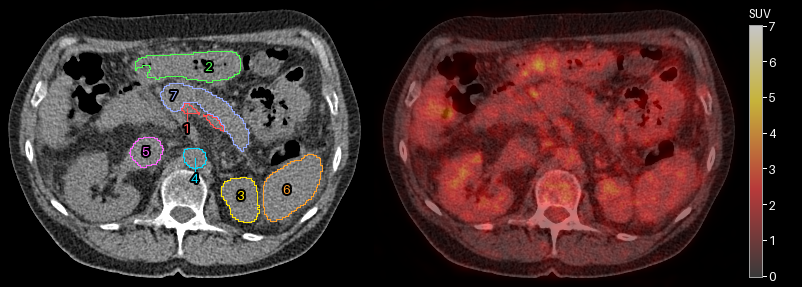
[18F]FDG PET/CT, transverse slice; CT on the left, PET fused with CT on the right.
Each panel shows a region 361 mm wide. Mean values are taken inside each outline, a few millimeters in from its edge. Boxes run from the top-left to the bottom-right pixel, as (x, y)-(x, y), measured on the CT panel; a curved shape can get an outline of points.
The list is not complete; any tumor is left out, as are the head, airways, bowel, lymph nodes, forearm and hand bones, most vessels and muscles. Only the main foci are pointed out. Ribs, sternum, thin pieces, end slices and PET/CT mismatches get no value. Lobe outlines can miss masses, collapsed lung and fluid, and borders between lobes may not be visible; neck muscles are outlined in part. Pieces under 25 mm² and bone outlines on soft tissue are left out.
The slice passes through the abdomen.
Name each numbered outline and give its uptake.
1: portal or splenic vein
2: stomach with its contents, mean SUV 2.3; within 1 cm of its outline or inside it: SUV up to 4.4 here
3: left kidney, mean SUV 2.4
4: aorta, mean SUV 2.5
5: IVC, mean SUV 1.8
6: spleen, mean SUV 2.1
7: pancreas, mean SUV 1.8
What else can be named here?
Left adrenal: (221, 158)-(234, 168)
Right kidney: (66, 152)-(139, 221); mean SUV 2.4
Liver: (38, 74)-(72, 148) and (98, 95)-(159, 128) and (76, 117)-(83, 124); mean SUV 2.1
Left paraspinal muscles: (186, 234)-(266, 264); mean SUV 1.0
Right paraspinal muscles: (92, 231)-(174, 259); mean SUV 0.9
Left psoas muscle: (209, 198)-(216, 214)
Right psoas muscle: (150, 194)-(157, 208)
Vertebra: outline (175, 171) (191, 171) (202, 177) (206, 186) (203, 221) (220, 229) (186, 228) (180, 242) (180, 254) (177, 228) (149, 222) (163, 213) (161, 185) (164, 178); mean SUV 2.5
Right ribs: (32, 91)-(43, 105) and (26, 140)-(32, 160) and (50, 198)-(66, 214) and (100, 225)-(117, 228)
Left ribs: (326, 92)-(337, 113) and (334, 146)-(340, 168) and (301, 208)-(317, 221) and (244, 234)-(262, 239)